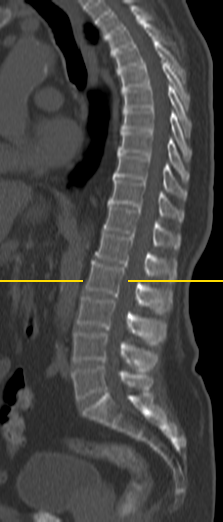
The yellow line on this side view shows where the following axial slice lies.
The line crosses the L2 vertebral body.
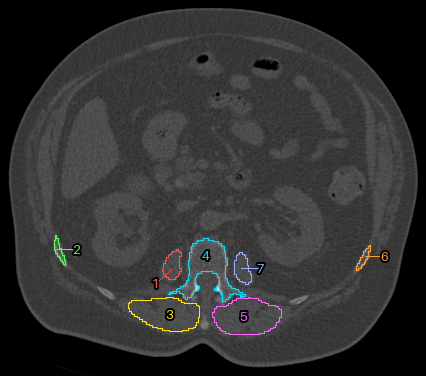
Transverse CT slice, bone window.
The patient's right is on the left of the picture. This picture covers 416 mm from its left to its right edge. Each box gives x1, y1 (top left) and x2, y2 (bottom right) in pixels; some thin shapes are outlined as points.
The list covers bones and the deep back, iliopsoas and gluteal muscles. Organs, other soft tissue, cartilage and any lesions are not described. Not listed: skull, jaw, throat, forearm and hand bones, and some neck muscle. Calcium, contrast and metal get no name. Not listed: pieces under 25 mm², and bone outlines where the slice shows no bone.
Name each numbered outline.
1: right psoas
2: right 11th rib
3: right deep back muscles
4: L2 vertebra
5: left deep back muscles
6: left 11th rib
7: left psoas
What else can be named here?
Part of L1: x1=202 y1=317 x2=207 y2=328
Left 12th rib: x1=291 y1=295 x2=308 y2=302
Right 12th rib: x1=97 y1=286 x2=113 y2=297